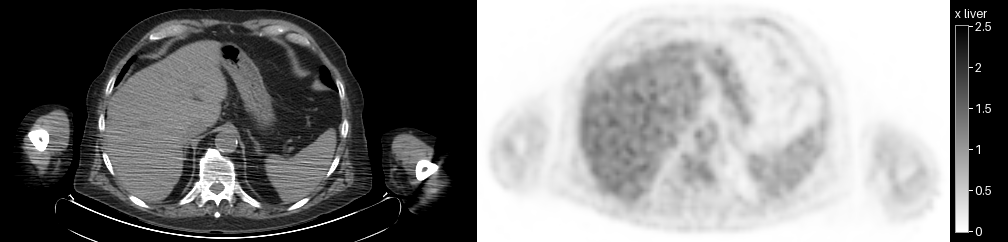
[18F]FDG PET/CT, axial view; CT on the left, PET in inverted gray scale on the right.
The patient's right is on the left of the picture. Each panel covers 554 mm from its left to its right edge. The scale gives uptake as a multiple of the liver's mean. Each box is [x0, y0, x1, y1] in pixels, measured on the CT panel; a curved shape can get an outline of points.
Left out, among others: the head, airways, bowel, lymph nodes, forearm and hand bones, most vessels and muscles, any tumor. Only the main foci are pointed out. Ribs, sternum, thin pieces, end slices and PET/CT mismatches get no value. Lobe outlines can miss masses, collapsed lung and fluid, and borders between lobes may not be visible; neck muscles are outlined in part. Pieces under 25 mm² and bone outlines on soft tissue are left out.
Lower chest and upper abdomen.
| Structure | Location | Uptake |
|---|---|---|
| left adrenal | [248, 130, 259, 152] | - |
| right adrenal | [184, 139, 189, 154] | - |
| liver | [105, 39, 226, 201] | mean uptake on this slice 1.1 times the whole liver's mean |
| middle lobe of the right lung | [117, 57, 133, 81] | - |
| upper lobe of the left lung | [321, 66, 335, 87] | - |
| spleen | [266, 128, 335, 202] | about 0.8 x liver |
| stomach with its contents | [221, 43, 275, 126] | about 0.8 x liver |
| aorta | [214, 130, 236, 151] | about 0.8 x liver |
| IVC | [185, 119, 207, 136] | about 0.8 x liver |
| left paraspinal muscles | [221, 203, 264, 218] | about 0.4 x liver |
| right paraspinal muscles | [171, 204, 212, 216] | about 0.4 x liver |
| left humerus | [416, 160, 437, 179] | about 0.3 x liver |
| right humerus | [29, 129, 48, 150] | about 0.3 x liver |
| vertebra | [196, 150, 234, 206] | about 0.9 x liver |
| right ribs | [106, 78, 114, 93] and [99, 115, 103, 130] and [103, 153, 112, 174] and [179, 185, 198, 204] and [130, 196, 147, 207] | - |
| left ribs | [336, 81, 344, 97] and [342, 120, 347, 136] and [328, 158, 338, 175] and [243, 194, 260, 206] and [289, 198, 308, 210] | - |